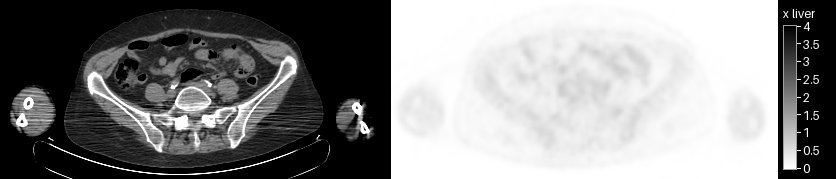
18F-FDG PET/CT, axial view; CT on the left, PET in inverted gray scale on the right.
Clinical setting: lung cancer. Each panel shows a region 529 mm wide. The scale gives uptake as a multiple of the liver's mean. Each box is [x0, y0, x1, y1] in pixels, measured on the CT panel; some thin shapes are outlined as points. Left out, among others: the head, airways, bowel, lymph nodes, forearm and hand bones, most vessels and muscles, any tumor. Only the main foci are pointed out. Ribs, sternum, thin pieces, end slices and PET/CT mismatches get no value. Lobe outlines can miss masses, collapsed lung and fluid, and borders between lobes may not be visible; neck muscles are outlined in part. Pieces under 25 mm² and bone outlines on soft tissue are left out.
Pelvis.
[{"structure": "left iliac artery", "location": "[201, 80, 211, 87]"}, {"structure": "right iliac artery", "location": "[170, 79, 178, 88]"}, {"structure": "left iliac vein", "location": "[187, 82, 213, 95]"}, {"structure": "right common iliac vein", "location": "[167, 89, 175, 97]"}, {"structure": "left deep back muscles", "location": "[201, 131, 226, 151]", "uptake": "mean uptake 0.3 times the liver's"}, {"structure": "right deep back muscles", "location": "[166, 131, 192, 153]", "uptake": "mean uptake 0.3 times the liver's"}, {"structure": "right gluteus maximus", "location": "[138, 139, 144, 143]"}, {"structure": "left gluteus medius", "location": "outline 289,79 290,87 276,108 254,129 249,130 247,127 249,120 258,106", "uptake": "mean uptake 0.3 times the liver's"}, {"structure": "right gluteus medius", "location": "outline 96,97 108,101 124,112 139,126 142,135 115,120 96,103", "uptake": "mean uptake 0.3 times the liver's"}, {"structure": "left psoas", "location": "[216, 79, 236, 99]", "uptake": "mean uptake 0.3 times the liver's"}, {"structure": "left iliacus", "location": "[243, 92, 257, 101]"}, {"structure": "right psoas", "location": "[145, 84, 165, 102]", "uptake": "mean uptake 0.3 times the liver's"}, {"structure": "left ilium", "location": "outline 287,56 290,56 296,64 294,73 257,104 245,122 244,135 237,145 232,147 228,129 238,114 238,106 256,97 272,83 282,61", "uptake": "mean uptake 0.5 times the liver's"}, {"structure": "right ilium", "location": "outline 93,72 100,75 107,89 115,97 128,106 148,114 152,125 162,134 161,151 156,150 147,140 140,125 130,115 110,100 90,92 87,80", "uptake": "mean uptake 0.5 times the liver's"}, {"structure": "sacrum", "location": "[202, 107, 235, 124] and [153, 114, 186, 127]", "uptake": "mean uptake 0.6 times the liver's"}, {"structure": "vertebra", "location": "[175, 87, 210, 110] and [179, 125, 186, 129]", "uptake": "mean uptake 0.6 times the liver's"}]